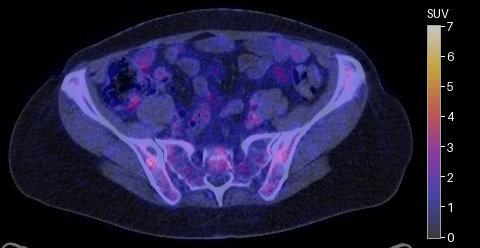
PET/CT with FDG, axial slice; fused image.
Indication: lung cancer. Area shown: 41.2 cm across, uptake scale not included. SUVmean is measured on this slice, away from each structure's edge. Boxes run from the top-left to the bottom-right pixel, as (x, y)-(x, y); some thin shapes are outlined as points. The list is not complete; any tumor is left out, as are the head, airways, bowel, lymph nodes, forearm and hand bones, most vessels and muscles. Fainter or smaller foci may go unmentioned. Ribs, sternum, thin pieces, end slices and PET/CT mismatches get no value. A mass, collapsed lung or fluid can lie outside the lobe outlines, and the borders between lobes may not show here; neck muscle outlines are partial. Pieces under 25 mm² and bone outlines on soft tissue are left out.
Pelvis.
Left iliac artery: (251, 96)-(256, 104). Left iliac vein: (251, 110)-(264, 123). The left paraspinal muscles are at (226, 190)-(253, 204), mean SUV 0.9. The right paraspinal muscles are at (186, 191)-(213, 207), mean SUV 1.0. Left gluteus maximus (285, 159)-(328, 194): mean SUV 0.6. Right gluteus maximus outline (98, 162) (108, 162) (127, 171) (151, 188) (156, 200) (148, 200) (103, 174) (97, 169): mean SUV 0.7. Left gluteus medius outline (360, 91) (364, 95) (361, 114) (348, 134) (338, 144) (294, 169) (292, 161) (303, 138): mean SUV 1.0. The right gluteus medius is at outline (63, 104) (124, 145) (141, 164) (142, 174) (135, 174) (116, 161) (78, 144) (61, 121) (60, 107), mean SUV 1.0. Left iliopsoas muscle, outline (334, 73) (336, 89) (333, 97) (316, 114) (293, 127) (283, 129) (278, 126) (276, 118) (260, 114) (255, 107) (255, 99) (260, 93) (277, 90) (287, 101) (284, 111) (287, 115) (297, 105) (318, 98), mean SUV 1.0. Right iliopsoas muscle, (95, 96)-(173, 138), mean SUV 1.1. Left iliac bone outline (335, 55) (351, 56) (359, 62) (364, 73) (361, 84) (353, 97) (326, 112) (305, 130) (294, 147) (287, 177) (273, 198) (265, 200) (258, 190) (271, 166) (271, 148) (277, 140) (275, 135) (301, 127) (332, 100) (339, 78) (339, 61): mean SUV 1.9. Right iliac bone, outline (77, 68) (84, 68) (88, 94) (100, 114) (111, 124) (132, 138) (159, 141) (157, 146) (162, 151) (165, 172) (179, 191) (176, 203) (168, 203) (158, 194) (130, 144) (121, 140) (110, 127) (89, 117) (61, 89) (66, 76), mean SUV 1.9. The sacrum is at (160, 133)-(274, 204), mean SUV 1.7.